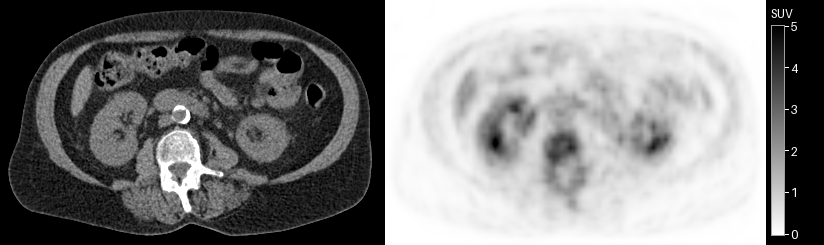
[18F]FDG PET/CT, axial slice; left: CT; right: PET, darker meaning more uptake.
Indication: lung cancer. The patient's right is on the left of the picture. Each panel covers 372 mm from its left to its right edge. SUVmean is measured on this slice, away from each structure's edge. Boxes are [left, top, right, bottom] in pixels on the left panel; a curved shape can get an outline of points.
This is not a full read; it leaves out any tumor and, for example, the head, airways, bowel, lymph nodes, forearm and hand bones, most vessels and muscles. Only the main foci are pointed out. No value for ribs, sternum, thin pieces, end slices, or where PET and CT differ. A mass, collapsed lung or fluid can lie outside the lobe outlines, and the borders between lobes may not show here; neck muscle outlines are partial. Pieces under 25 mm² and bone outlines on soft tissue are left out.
Abdominal level.
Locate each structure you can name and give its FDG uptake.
| Structure | Location | Uptake |
|---|---|---|
| left kidney | [235, 114, 288, 161] | SUVmean about 2.6 |
| right kidney | [89, 91, 146, 166] | SUVmean about 2.7 |
| liver | [70, 67, 91, 115] | SUVmean about 1.9 |
| aorta | [172, 105, 189, 122] | SUVmean about 1.8 |
| inferior vena cava | [158, 114, 171, 126] | - |
| left deep back muscles | [192, 179, 243, 215] | SUVmean about 0.6 |
| right deep back muscles | [126, 188, 180, 221] | SUVmean about 0.7 |
| left psoas | [207, 136, 236, 169] | SUVmean about 0.8 |
| right psoas | [137, 139, 154, 178] | SUVmean about 0.8 |
| vertebrae (parts of two levels) | [157, 130, 222, 189] and outline 167,174 171,174 168,179 176,182 178,187 183,184 186,177 191,180 193,186 185,191 189,210 183,207 183,200 179,193 162,186 161,180 | SUVmean about 3.2 |
On PET there is increased uptake at [266, 139, 272, 149], in or next to the left kidney (peak SUV 4.6 in this picture). On PET there is increased uptake at [106, 135, 114, 149], in or next to the right kidney (peak over SUV 5, where the scale ends).